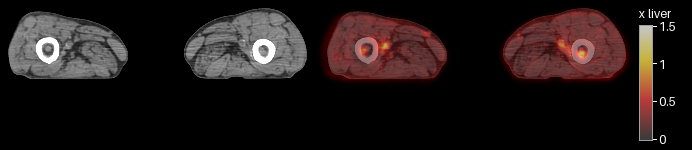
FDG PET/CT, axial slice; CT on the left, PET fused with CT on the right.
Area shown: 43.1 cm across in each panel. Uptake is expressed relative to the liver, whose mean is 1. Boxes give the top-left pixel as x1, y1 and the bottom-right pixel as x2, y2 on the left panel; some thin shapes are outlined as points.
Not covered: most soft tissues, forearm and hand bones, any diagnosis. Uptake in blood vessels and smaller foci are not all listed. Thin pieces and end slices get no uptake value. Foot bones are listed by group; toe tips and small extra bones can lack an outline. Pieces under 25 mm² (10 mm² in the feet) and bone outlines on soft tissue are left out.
Thighs.
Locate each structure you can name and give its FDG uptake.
Anatomy and uptake:
- Left femur: x1=252 y1=38 x2=275 y2=64; mean uptake 0.2 times the liver's outside the focus
- Right femur: x1=36 y1=37 x2=58 y2=63; mean uptake 0.3 times the liver's
There is a focus of increased uptake in the left femur (peak uptake 1.1 times the liver's mean), at x1=260 y1=51 x2=265 y2=56. Blood vessels and other physiologic uptake can look like this, as can disease.